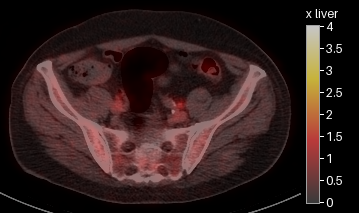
[18F]FDG PET/CT, axial slice; fused image.
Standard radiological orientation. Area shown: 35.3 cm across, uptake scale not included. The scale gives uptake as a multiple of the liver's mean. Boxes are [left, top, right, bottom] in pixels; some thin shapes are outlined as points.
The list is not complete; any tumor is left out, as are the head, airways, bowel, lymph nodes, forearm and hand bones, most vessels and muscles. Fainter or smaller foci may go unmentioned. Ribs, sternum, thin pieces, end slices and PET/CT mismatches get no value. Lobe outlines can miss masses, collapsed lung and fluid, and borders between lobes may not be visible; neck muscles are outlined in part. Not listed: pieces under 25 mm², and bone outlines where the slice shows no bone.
Pelvic level.
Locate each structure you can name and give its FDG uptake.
Left iliac artery at [165, 99, 176, 107]. The right iliac artery is at [114, 100, 120, 103]. Left iliac vein at [172, 111, 186, 122]. Right iliac vein at [110, 103, 122, 113]. Right deep back muscles: [124, 180, 132, 183]. Left gluteus maximus, [188, 143, 246, 184], mean uptake 0.3 times the liver's. The right gluteus maximus is at outline 42,138 55,140 80,155 98,167 113,184 95,181 54,159 43,150 40,143, mean uptake 0.3 times the liver's. Left gluteus medius outline 265,91 271,95 273,101 272,113 266,127 209,150 211,142 220,133 244,119 257,107: mean uptake 0.3 times the liver's. Right gluteus medius outline 28,93 33,95 51,118 80,136 85,142 86,150 80,150 59,137 35,129 28,122 24,111 24,97: mean uptake 0.4 times the liver's. Left gluteus minimus: outline 256,94 256,102 246,114 235,122 221,127 227,120 238,114. Right gluteus minimus: outline 37,78 41,79 50,101 77,126 78,130 55,118 41,104 36,90. The left iliopsoas is at [185, 78, 244, 120], mean uptake 0.3 times the liver's. Right iliopsoas, [60, 83, 111, 120], mean uptake 0.4 times the liver's. Left ilium outline 251,66 258,67 265,75 256,82 246,106 214,130 199,161 188,173 184,168 184,160 195,132 194,126 218,117 229,108 243,88: mean uptake 0.6 times the liver's. Right ilium, outline 45,61 50,62 51,71 68,103 84,118 99,126 98,134 108,156 108,168 105,171 92,155 80,126 52,102 46,81 36,68, mean uptake 0.7 times the liver's. Sacrum, [99, 127, 194, 181], mean uptake 0.6 times the liver's.